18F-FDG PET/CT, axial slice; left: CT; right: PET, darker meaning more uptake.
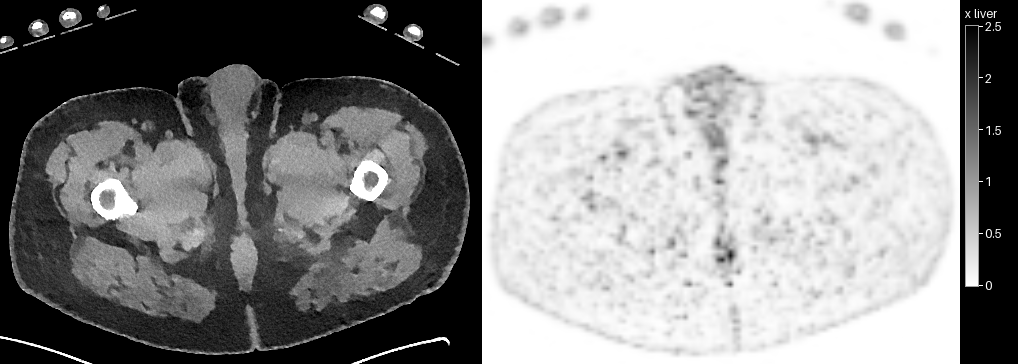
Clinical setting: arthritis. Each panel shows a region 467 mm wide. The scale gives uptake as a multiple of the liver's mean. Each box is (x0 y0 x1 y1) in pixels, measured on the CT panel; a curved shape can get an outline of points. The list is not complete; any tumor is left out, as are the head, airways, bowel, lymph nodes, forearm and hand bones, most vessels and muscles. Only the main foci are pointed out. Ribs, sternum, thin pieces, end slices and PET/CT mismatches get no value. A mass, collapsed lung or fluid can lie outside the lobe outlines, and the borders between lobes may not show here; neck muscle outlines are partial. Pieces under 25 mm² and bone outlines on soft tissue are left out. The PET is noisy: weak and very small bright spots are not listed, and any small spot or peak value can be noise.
Upper thighs.
On this slice:
- Left gluteus maximus: (298 222 413 306); mean uptake 0.2 times the liver's
- Right gluteus maximus: (75 241 211 317); mean uptake 0.2 times the liver's
- Left femur: (351 158 389 200); mean uptake 0.3 times the liver's
- Right femur: (90 177 135 219); mean uptake 0.4 times the liver's